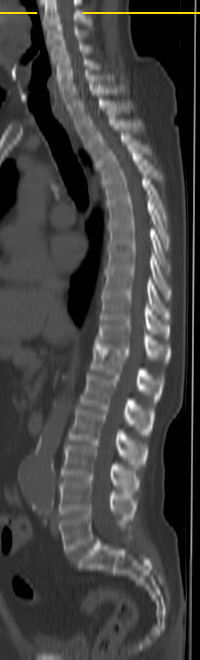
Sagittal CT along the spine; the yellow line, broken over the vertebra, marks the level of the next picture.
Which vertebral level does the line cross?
Level: C2.
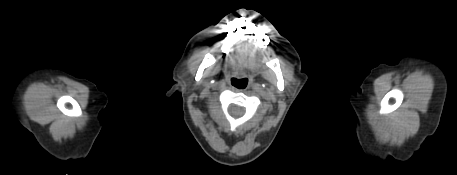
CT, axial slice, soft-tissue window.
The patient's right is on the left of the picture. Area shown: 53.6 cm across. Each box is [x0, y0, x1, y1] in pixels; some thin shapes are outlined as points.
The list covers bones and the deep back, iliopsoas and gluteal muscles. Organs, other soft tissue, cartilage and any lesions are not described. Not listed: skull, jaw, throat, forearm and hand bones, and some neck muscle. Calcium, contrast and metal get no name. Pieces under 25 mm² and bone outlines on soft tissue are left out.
C2 at [221, 91, 259, 130]. The left humerus is at [381, 89, 403, 112]. Right humerus at [57, 96, 80, 115].